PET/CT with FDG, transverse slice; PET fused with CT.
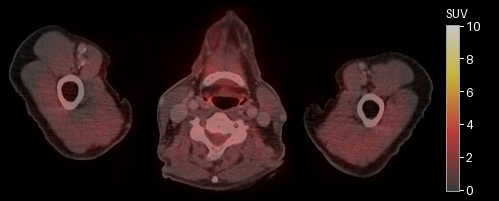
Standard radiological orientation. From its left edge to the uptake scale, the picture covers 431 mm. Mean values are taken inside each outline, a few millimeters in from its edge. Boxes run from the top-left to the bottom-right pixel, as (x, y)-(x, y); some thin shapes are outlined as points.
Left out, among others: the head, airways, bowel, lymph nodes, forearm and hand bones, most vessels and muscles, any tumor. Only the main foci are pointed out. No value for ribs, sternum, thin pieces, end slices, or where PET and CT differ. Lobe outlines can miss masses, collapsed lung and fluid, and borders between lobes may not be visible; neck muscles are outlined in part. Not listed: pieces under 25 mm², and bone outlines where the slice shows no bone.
Level of the middle cervical spine.
Left humerus (357, 94)-(383, 127): SUVmean 0.6. Right humerus (57, 74)-(83, 109): SUVmean 0.9. Cervical vertebra (190, 113)-(248, 160): SUVmean 1.7.